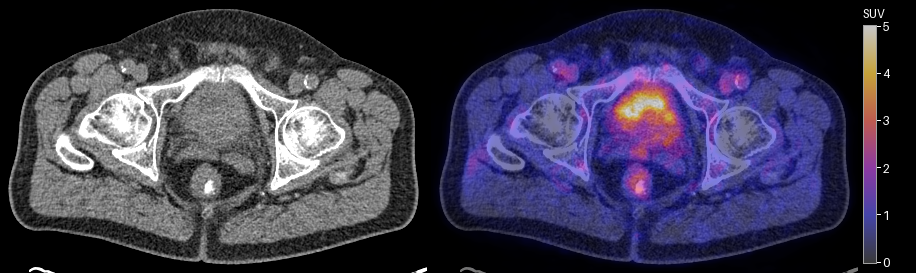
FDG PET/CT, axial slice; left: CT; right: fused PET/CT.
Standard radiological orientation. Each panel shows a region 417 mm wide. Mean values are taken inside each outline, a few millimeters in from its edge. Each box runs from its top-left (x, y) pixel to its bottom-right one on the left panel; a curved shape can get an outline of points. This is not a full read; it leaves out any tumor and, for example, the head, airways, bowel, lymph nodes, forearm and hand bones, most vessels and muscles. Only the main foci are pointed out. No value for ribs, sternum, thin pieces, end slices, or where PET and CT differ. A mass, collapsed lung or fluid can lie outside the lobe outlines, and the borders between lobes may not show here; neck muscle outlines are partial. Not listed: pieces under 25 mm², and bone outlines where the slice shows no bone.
Pelvis.
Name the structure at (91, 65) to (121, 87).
Right iliopsoas, SUVmean 0.8.
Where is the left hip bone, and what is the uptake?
Outline (231, 65) (246, 68) (256, 83) (268, 92) (296, 101) (296, 111) (287, 120) (282, 119) (284, 134) (294, 152) (318, 162) (313, 169) (271, 189) (276, 172) (274, 121) (239, 84) (222, 80) (223, 70); SUVmean 1.1.
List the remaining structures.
Right femur: (75, 93) to (151, 148) and (56, 134) to (92, 170); SUVmean 0.5
Right femoral vein: (133, 64) to (147, 81)
Right gluteus medius: (39, 121) to (56, 157); SUVmean 0.9
Right femoral artery: (120, 59) to (133, 72)
Left femur: (282, 105) to (345, 159); SUVmean 0.5
Left femoral artery: (303, 73) to (318, 89)
Right hip bone: outline (213, 65) (218, 68) (216, 80) (203, 80) (186, 97) (162, 110) (155, 145) (156, 180) (151, 180) (113, 154) (114, 148) (136, 144) (143, 137) (151, 115) (151, 107) (137, 100) (136, 88) (173, 84) (197, 68); SUVmean 1.0
Left iliopsoas: (316, 79) to (347, 115); SUVmean 0.7
Left femoral vein: (288, 73) to (304, 94); SUVmean 1.9
Left gluteus maximus: (223, 178) to (387, 243); SUVmean 0.7
Urinary bladder: (181, 85) to (250, 132) and (218, 141) to (227, 147); peak above SUV 5, the top of the scale
Left gluteus medius: (351, 164) to (373, 183)
Right gluteus maximus: (34, 165) to (187, 238); SUVmean 0.6
On PET there is increased uptake at (189, 95) to (233, 117), in or next to the urinary bladder (peak above SUV 5, the top of the scale).